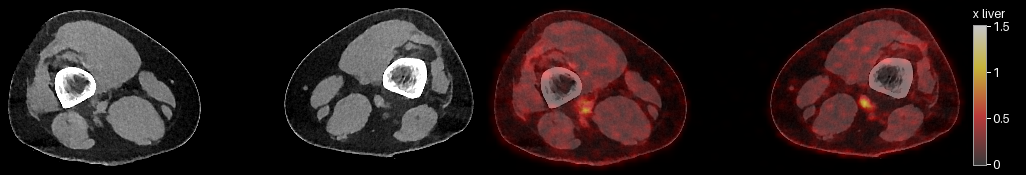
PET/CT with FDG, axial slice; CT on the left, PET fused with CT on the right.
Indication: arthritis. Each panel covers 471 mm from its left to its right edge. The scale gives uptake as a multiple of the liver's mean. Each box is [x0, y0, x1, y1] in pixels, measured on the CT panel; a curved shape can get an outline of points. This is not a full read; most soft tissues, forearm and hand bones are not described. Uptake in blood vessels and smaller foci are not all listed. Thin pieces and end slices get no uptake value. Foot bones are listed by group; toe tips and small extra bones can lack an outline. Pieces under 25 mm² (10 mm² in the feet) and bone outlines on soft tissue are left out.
Thighs.
Structures:
Left femur: [382, 57, 427, 97]; mean uptake 0.1 times the liver's
Right femur: [53, 66, 95, 106]; mean uptake 0.1 times the liver's